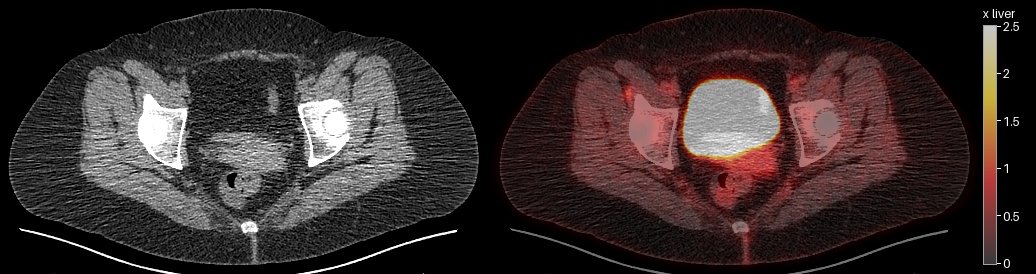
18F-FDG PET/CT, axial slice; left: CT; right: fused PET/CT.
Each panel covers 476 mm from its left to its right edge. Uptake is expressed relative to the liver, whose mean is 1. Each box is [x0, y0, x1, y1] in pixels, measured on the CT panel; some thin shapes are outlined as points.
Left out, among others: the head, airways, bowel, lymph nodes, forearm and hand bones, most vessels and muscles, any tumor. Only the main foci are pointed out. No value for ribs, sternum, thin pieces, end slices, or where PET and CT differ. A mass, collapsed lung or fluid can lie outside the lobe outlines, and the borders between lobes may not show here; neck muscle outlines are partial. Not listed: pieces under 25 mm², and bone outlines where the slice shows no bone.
The slice passes through the pelvis.
| Structure | Location | Uptake |
|---|---|---|
| left external iliac or femoral artery | [307, 75, 314, 83] | - |
| right external iliac or femoral artery | [171, 81, 177, 86] | - |
| left external iliac or femoral vein | [297, 79, 306, 91] | - |
| right external iliac or femoral vein | [178, 84, 190, 95] | - |
| left gluteus maximus | outline 400,132 410,149 410,160 402,171 299,225 278,225 278,212 303,190 338,170 368,161 | mean uptake 0.2 times the liver's |
| right gluteus maximus | outline 87,139 91,139 109,158 137,172 156,176 196,199 213,213 216,225 208,229 186,225 145,201 92,180 83,166 | mean uptake 0.2 times the liver's |
| left gluteus medius | [366, 78, 400, 154] | mean uptake 0.3 times the liver's |
| right gluteus medius | [83, 82, 120, 157] | mean uptake 0.3 times the liver's |
| left gluteus minimus | [352, 82, 371, 146] | mean uptake 0.3 times the liver's |
| right gluteus minimus | [115, 99, 145, 154] | mean uptake 0.3 times the liver's |
| left iliopsoas | [304, 61, 345, 98] | mean uptake 0.3 times the liver's |
| right iliopsoas | [138, 70, 182, 106] | mean uptake 0.3 times the liver's |
| left ilium and acetabulum | [298, 99, 350, 166] | mean uptake 0.4 times the liver's |
| right ilium and acetabulum | [138, 93, 186, 169] | mean uptake 0.5 times the liver's |
| coccyx or lowest sacrum | [241, 221, 257, 232] | - |
| left femur | [325, 111, 351, 134] | - |
Further areas of uptake in the abdomen or pelvis: [192, 79, 288, 155]; peak above 2.5 times the liver's mean, the top of the scale.